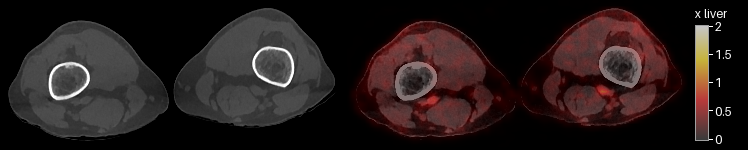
FDG PET/CT, transverse slice (bone window); left: CT; right: fused PET/CT.
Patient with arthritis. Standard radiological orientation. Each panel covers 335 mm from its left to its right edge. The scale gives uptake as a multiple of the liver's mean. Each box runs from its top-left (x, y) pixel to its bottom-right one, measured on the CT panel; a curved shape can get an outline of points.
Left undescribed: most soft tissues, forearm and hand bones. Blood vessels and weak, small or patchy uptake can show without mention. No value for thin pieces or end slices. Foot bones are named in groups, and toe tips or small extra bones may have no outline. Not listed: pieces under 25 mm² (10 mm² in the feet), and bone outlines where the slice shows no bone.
Thigh level.
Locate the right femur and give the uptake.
At (47, 61) to (89, 100); mean uptake 0.1 times the liver's.
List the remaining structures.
Left femur: (252, 45) to (294, 86); mean uptake 0.1 times the liver's